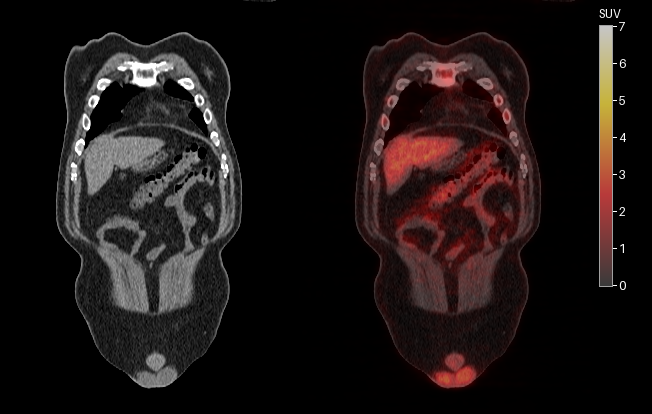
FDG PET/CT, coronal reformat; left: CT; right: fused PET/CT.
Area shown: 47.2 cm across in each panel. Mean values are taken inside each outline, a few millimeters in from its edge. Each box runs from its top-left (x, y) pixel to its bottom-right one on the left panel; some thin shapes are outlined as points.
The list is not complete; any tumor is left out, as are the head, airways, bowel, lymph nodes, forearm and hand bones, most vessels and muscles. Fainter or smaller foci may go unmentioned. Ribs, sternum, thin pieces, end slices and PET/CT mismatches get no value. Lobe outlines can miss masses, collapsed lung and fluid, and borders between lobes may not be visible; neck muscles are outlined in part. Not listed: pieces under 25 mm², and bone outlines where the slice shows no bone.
The plane lies in the front part of the trunk.
[{"structure": "liver", "location": "(85, 135) to (163, 194)", "uptake": "mean SUV 2.3"}, {"structure": "middle lobe of the right lung", "location": "(85, 94) to (131, 141)", "uptake": "mean SUV 0.3"}, {"structure": "upper lobe of the left lung", "location": "(165, 84) to (192, 100) and (188, 111) to (206, 132)"}, {"structure": "upper lobe of the right lung", "location": "(102, 84) to (131, 96)"}, {"structure": "stomach with its contents", "location": "(132, 150) to (166, 171)", "uptake": "mean SUV 0.7"}, {"structure": "sternum", "location": "(133, 62) to (156, 85)"}, {"structure": "right ribs", "location": "(98, 79) to (104, 89) and (88, 96) to (98, 108) and (83, 114) to (89, 130) and (75, 140) to (84, 151)"}, {"structure": "left ribs", "location": "(183, 79) to (192, 89) and (194, 96) to (203, 104) and (204, 109) to (210, 123) and (210, 133) to (217, 139)"}]